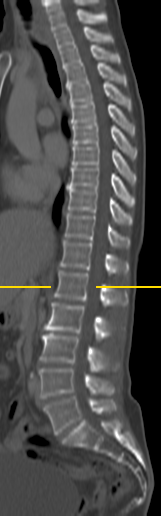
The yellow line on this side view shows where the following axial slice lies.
The slice is at L1.
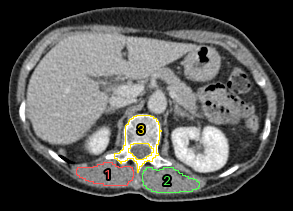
Axial CT, soft-tissue window.
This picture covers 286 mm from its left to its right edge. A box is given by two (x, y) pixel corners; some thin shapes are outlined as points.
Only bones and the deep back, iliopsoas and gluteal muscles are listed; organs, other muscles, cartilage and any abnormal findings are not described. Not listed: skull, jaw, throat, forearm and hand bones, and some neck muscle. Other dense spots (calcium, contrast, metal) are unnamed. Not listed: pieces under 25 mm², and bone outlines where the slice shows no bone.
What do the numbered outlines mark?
1: right deep back muscles
2: left deep back muscles
3: L1 vertebra
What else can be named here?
Left 10th rib: (263, 119)-(269, 137)
Left 11th rib: (220, 166)-(238, 175)
Right 10th rib: (20, 101)-(24, 120)
Right 11th rib: (49, 150)-(62, 160)
Left psoas: (162, 141)-(167, 152)